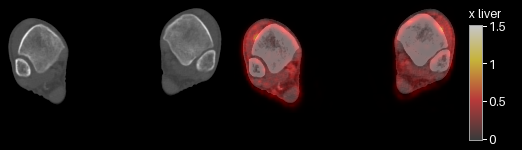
[18F]FDG PET/CT, axial slice (bone window); CT on the left, PET fused with CT on the right.
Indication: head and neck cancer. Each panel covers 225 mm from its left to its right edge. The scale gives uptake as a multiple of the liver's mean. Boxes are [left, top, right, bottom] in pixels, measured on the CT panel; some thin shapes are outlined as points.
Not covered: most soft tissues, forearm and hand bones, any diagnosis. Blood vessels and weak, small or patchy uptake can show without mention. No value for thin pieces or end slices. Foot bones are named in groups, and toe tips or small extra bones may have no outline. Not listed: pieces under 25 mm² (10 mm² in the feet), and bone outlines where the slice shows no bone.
The slice passes through the lower legs.
[{"structure": "left fibula", "location": "[195, 49, 215, 71]", "uptake": "mean uptake 0.2 times the liver's"}, {"structure": "right fibula", "location": "[15, 57, 31, 77]", "uptake": "mean uptake 0.1 times the liver's"}, {"structure": "left tibia", "location": "[163, 14, 213, 65]", "uptake": "mean uptake 0.1 times the liver's"}, {"structure": "right tibia", "location": "[17, 24, 64, 73]", "uptake": "mean uptake 0.1 times the liver's"}]